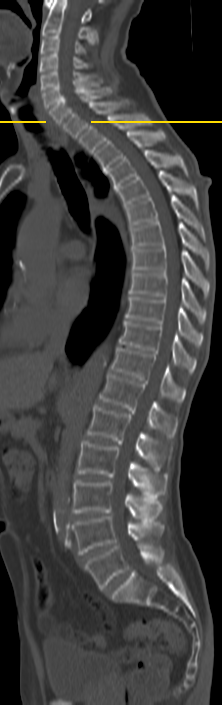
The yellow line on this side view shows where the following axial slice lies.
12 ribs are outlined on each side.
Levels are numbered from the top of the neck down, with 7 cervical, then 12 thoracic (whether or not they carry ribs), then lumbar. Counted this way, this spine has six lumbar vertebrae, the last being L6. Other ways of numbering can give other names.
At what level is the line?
The slice is at T1.
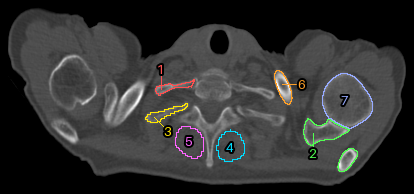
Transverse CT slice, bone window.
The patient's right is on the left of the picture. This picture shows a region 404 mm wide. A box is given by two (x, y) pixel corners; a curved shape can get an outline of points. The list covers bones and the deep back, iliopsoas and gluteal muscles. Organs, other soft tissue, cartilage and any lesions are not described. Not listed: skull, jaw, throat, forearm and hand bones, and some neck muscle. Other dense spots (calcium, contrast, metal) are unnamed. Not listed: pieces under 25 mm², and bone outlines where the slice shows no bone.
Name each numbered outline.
1: right 1st rib
2: left scapula
3: right 2nd rib
4: left deep back muscles
5: right deep back muscles
6: left clavicle
7: left humerus
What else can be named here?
Part of C7: (201, 68)-(227, 78)
T1 vertebra: (195, 80)-(230, 99)
Part of T2: outline (193, 106) (200, 109) (207, 123) (214, 123) (227, 106) (243, 120) (218, 132) (212, 143) (212, 165) (207, 165) (204, 132) (189, 122) (175, 121)
Left 1st rib: (232, 83)-(274, 98)
Left 2nd rib: outline (235, 107) (281, 116) (284, 119) (281, 124) (273, 125) (259, 116) (243, 115)
Right clavicle: (110, 80)-(144, 126)
Right humerus: (48, 54)-(96, 110)
Right scapula: (101, 85)-(118, 126) and (52, 117)-(77, 143)